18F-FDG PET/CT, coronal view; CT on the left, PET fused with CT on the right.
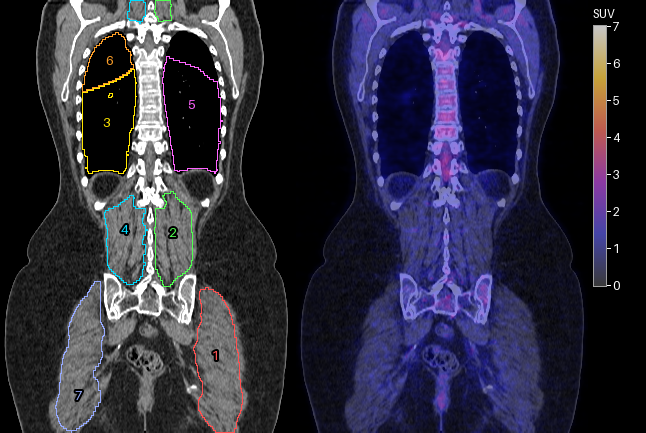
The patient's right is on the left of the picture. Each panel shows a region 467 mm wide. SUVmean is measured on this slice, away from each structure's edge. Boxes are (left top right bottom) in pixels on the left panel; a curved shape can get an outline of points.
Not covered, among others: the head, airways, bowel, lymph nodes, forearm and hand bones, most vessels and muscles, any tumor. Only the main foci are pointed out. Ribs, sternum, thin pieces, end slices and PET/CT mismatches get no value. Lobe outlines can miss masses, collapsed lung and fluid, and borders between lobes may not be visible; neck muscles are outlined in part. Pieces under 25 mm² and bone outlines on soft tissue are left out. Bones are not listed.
The plane lies in the back part of the trunk.
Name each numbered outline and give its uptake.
1: left gluteus maximus, mean SUV 0.7
2: left paraspinal muscles, mean SUV 0.9
3: lower lobe of the right lung, mean SUV 0.6
4: right paraspinal muscles, mean SUV 1.0
5: lower lobe of the left lung, mean SUV 0.5
6: upper lobe of the right lung, mean SUV 0.6
7: right gluteus maximus, mean SUV 0.8
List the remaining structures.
Upper lobe of the left lung: (167 32 217 80); mean SUV 0.5